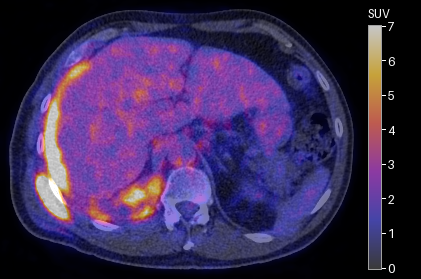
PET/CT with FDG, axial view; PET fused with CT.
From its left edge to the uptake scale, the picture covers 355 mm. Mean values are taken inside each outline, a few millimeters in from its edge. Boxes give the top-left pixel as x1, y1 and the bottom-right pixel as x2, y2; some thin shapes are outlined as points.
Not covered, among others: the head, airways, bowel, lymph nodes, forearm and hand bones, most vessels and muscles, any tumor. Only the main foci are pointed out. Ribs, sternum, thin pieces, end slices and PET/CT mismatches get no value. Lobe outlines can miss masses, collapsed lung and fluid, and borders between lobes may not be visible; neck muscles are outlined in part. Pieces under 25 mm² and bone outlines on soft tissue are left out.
Abdomen.
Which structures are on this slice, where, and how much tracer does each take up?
The left adrenal gland is at x1=216 y1=157 x2=224 y2=169. The left kidney is at x1=245 y1=186 x2=256 y2=197. Liver, x1=47 y1=37 x2=287 y2=197, SUVmean 2.5 outside the focus. Pancreas, x1=260 y1=152 x2=300 y2=194, SUVmean 1.1. Spleen, x1=273 y1=167 x2=329 y2=231, SUVmean 1.4. Stomach, x1=254 y1=107 x2=292 y2=149, SUVmean 2.3. Aorta x1=167 y1=138 x2=195 y2=165: SUVmean 2.2. The inferior vena cava is at x1=151 y1=123 x2=166 y2=136. Portal and splenic vein at x1=248 y1=161 x2=258 y2=169 and x1=159 y1=101 x2=167 y2=106. Left deep back muscles, x1=196 y1=226 x2=253 y2=256, SUVmean 0.7. Right deep back muscles, x1=110 y1=223 x2=181 y2=251, SUVmean 0.7. Vertebrae (parts of two levels), x1=160 y1=166 x2=210 y2=230 and x1=170 y1=218 x2=178 y2=225 and x1=191 y1=218 x2=207 y2=223 and x1=184 y1=240 x2=192 y2=248, SUVmean 1.6. The right ribs are at x1=65 y1=53 x2=77 y2=66 and x1=41 y1=95 x2=50 y2=112 and x1=37 y1=134 x2=42 y2=154 and x1=51 y1=180 x2=65 y2=203 and x1=93 y1=220 x2=116 y2=230. Left ribs: x1=317 y1=72 x2=327 y2=89 and x1=336 y1=119 x2=341 y2=137 and x1=312 y1=190 x2=329 y2=212 and x1=245 y1=234 x2=271 y2=241.
Increased uptake at the edge of the liver covers x1=35 y1=61 x2=89 y2=220 (peak above SUV 7, the top of the scale). There is a focus of increased uptake in the abdomen, right of the midline, next to the right deep back muscles (peak above SUV 7, the top of the scale), at x1=132 y1=205 x2=154 y2=219.
There is also increased uptake at x1=121 y1=177 x2=163 y2=207 and x1=89 y1=201 x2=108 y2=221 (brightest of these: peak above SUV 7, the top of the scale).